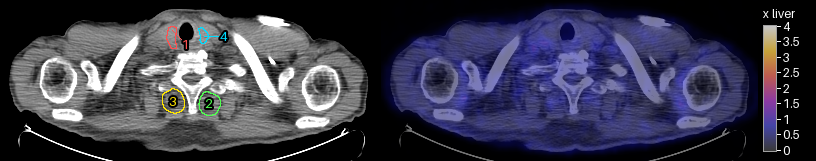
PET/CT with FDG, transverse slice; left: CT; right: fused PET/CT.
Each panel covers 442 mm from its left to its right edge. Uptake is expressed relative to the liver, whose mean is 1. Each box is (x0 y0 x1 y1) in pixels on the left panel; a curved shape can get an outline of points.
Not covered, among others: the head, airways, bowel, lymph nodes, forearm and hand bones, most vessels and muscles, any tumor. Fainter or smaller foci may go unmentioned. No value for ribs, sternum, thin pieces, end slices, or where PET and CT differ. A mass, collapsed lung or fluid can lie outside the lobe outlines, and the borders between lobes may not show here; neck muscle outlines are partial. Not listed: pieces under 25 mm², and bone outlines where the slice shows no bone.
Lower neck and top of the chest.
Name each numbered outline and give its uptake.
1: right thyroid lobe
2: left deep back muscles, mean uptake 0.6 times the liver's
3: right deep back muscles, mean uptake 0.6 times the liver's
4: left thyroid lobe
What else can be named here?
Left clavicle: outline 236,36 251,47 270,82 287,96 280,103 270,100 260,88 251,66 236,42; mean uptake 0.4 times the liver's
Right clavicle: outline 134,38 135,45 112,87 102,94 94,93 121,50
Left humerus: (301 65 339 110); mean uptake 0.2 times the liver's
Right humerus: (40 58 77 103); mean uptake 0.2 times the liver's
Left scapula: outline 291,69 294,88 312,110 327,119 323,125 301,127 297,124 297,103 278,89 281,77; mean uptake 0.4 times the liver's
Right scapula: outline 84,62 94,67 100,81 99,87 81,100 79,119 55,117 52,109 66,101 81,82; mean uptake 0.5 times the liver's
Vertebrae (parts of two levels): (170 56 210 113) and (159 83 166 91) and (210 83 224 93); mean uptake 0.5 times the liver's
Right rib: (142 66 164 74)
Left ribs: (228 65 243 76) and (225 80 237 88)